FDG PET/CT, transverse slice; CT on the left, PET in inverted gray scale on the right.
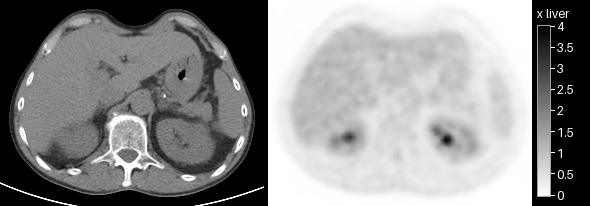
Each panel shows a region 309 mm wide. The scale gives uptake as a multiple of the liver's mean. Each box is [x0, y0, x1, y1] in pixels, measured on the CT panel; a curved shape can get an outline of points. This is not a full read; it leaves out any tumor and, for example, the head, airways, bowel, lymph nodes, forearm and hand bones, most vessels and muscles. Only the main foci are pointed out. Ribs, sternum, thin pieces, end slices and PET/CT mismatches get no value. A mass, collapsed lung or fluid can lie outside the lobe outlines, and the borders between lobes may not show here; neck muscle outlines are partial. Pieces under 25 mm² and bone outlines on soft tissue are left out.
The slice passes through the abdomen.
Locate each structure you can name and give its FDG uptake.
[{"structure": "left adrenal gland", "location": "[159, 101, 167, 109]"}, {"structure": "right adrenal gland", "location": "[96, 104, 108, 111]"}, {"structure": "left kidney", "location": "[156, 118, 213, 162]", "uptake": "mean uptake 1.4 times the liver's"}, {"structure": "right kidney", "location": "[57, 124, 96, 156]", "uptake": "mean uptake 1.8 times the liver's"}, {"structure": "liver", "location": "[23, 26, 199, 152]", "uptake": "here 1.0 times the whole liver's mean"}, {"structure": "pancreas", "location": "[184, 101, 210, 119]", "uptake": "mean uptake 0.8 times the liver's"}, {"structure": "spleen", "location": "[214, 69, 240, 137]", "uptake": "mean uptake 0.7 times the liver's"}, {"structure": "stomach", "location": "[165, 54, 202, 101]", "uptake": "mean uptake 0.9 times the liver's"}, {"structure": "aorta", "location": "[130, 93, 153, 114]", "uptake": "mean uptake 0.8 times the liver's"}, {"structure": "inferior vena cava", "location": "[98, 88, 123, 105]", "uptake": "mean uptake 0.8 times the liver's"}, {"structure": "portal and splenic vein", "location": "[97, 70, 108, 79]"}, {"structure": "left deep back muscles", "location": "[132, 168, 183, 190]", "uptake": "mean uptake 0.3 times the liver's"}, {"structure": "right deep back muscles", "location": "[72, 166, 122, 187]", "uptake": "mean uptake 0.5 times the liver's"}, {"structure": "vertebra", "location": "outline 120,116 133,116 142,121 146,152 162,166 149,164 144,169 134,166 130,170 130,183 127,185 123,185 125,170 122,165 111,166 104,160 93,161 109,151 111,123", "uptake": "mean uptake 0.6 times the liver's"}, {"structure": "right ribs", "location": "[27, 73, 32, 85] and [18, 98, 23, 110] and [20, 128, 26, 143] and [37, 157, 49, 169] and [68, 169, 80, 174]"}, {"structure": "left ribs", "location": "[233, 79, 239, 89] and [242, 105, 246, 116] and [236, 137, 243, 151] and [212, 166, 224, 176] and [182, 175, 194, 180]"}]
Increased uptake in or close to the left kidney lies at [166, 128, 185, 145]; peak uptake 3.9 times the liver's mean. On PET there is increased uptake at [73, 132, 87, 142], in or next to the right kidney (peak uptake 3.2 times the liver's mean).